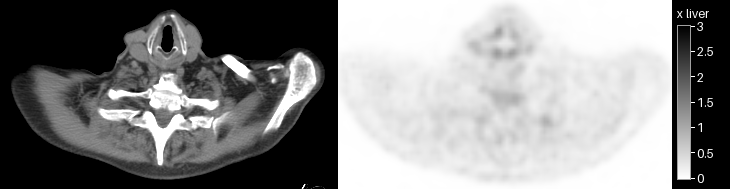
18F-FDG PET/CT, axial slice; left: CT; right: PET, darker meaning more uptake.
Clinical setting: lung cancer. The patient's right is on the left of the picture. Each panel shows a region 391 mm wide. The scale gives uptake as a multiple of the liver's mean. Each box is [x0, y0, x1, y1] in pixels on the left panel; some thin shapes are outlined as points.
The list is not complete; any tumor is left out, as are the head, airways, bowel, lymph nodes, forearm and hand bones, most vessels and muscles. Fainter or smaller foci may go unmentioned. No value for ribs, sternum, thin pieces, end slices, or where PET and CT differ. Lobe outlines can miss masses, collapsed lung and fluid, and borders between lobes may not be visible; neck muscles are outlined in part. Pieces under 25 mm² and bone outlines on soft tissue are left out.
The slice passes through the thoracic inlet.
Left paraspinal muscles [166, 131, 193, 158]: about 0.4 x liver. Right paraspinal muscles [126, 128, 153, 156]: about 0.4 x liver. Left clavicle at [224, 57, 249, 78]. The left scapula is at outline 298,56 309,60 313,80 305,93 284,112 278,124 269,126 287,90 289,69, about 0.2 x liver. Vertebrae (parts of three levels) [154, 74, 180, 92] and [150, 92, 179, 110] and outline 145,112 152,114 156,125 161,129 166,128 176,115 194,125 192,130 175,129 170,134 162,149 161,164 157,162 156,141 152,133 145,127 129,123 130,119 140,117: about 0.8 x liver. Right ribs: [109, 90, 151, 99] and [100, 109, 136, 120]. Left ribs: [181, 95, 217, 109] and [190, 117, 212, 127].